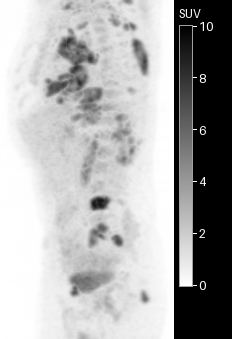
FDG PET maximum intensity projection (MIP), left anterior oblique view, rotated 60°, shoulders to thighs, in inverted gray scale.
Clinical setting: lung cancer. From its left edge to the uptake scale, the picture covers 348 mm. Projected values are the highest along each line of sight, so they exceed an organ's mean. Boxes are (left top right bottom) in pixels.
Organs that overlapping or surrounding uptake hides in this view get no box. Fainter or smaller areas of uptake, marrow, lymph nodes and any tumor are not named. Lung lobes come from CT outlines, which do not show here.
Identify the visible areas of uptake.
[{"structure": "left kidney", "location": "(99 113 143 171)", "uptake": "SUV up to 5.2 here"}, {"structure": "right kidney", "location": "(70 135 104 204)", "uptake": "SUV up to 5.0 here"}]
There is a focus of increased uptake over the spine (SUV up to 9.3 here), at (89 196 110 210). An area of increased uptake lies in the chest, covering (55 27 99 65); SUV up to 8.1 here. Focal uptake in the chest, left of the midline, at (67 64 91 87): SUV up to 8.1 here. A focus of increased uptake lies in the chest, right of the midline, at (44 79 68 96); SUV up to 7.5 here. Increased uptake in the chest, left of the midline covers (130 37 150 75) (SUV up to 7.3 here). Focal uptake over the sacrum, at (111 235 123 246): SUV up to 7.0 here.
There is also increased uptake at (69 271 109 293) on this projection (SUV up to 5.9 here).